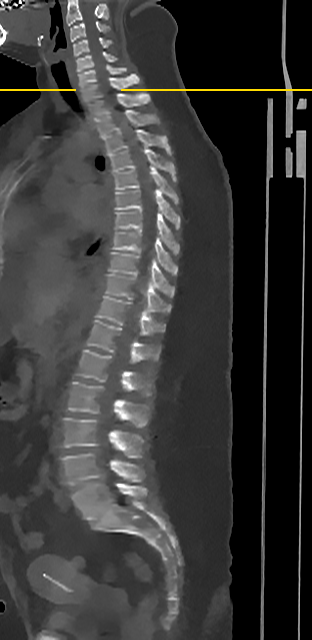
The yellow line on this side view shows where the following axial slice lies.
The line crosses the C7 vertebral body.
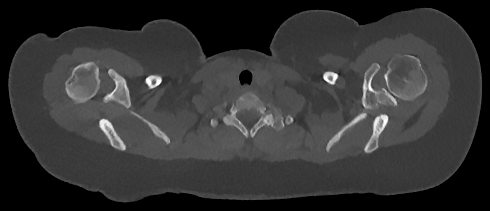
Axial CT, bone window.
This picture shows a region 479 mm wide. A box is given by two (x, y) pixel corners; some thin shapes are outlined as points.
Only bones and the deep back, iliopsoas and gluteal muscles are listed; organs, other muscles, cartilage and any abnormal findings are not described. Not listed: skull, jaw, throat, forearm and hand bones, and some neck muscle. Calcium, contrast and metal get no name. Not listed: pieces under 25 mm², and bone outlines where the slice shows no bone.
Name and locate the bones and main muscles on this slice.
C7: (214, 93)-(266, 113) and (224, 114)-(246, 133) and (251, 116)-(270, 135) and (270, 105)-(278, 113). Part of T1: (267, 114)-(284, 130) and (210, 117)-(220, 129). Left rib 1: (285, 116)-(293, 122). Left clavicle: (322, 70)-(338, 84). Right clavicle: (145, 74)-(163, 87). Left humerus at (383, 54)-(427, 99). Right humerus: (64, 60)-(100, 104). The left scapula is at outline (374, 64) (378, 64) (379, 69) (370, 80) (370, 86) (374, 90) (387, 88) (401, 104) (388, 108) (387, 126) (372, 152) (363, 152) (370, 135) (367, 126) (357, 127) (330, 149) (330, 140) (365, 110) (363, 85) (366, 71). Right scapula: (98, 68)-(132, 113) and (99, 117)-(127, 152) and (147, 123)-(167, 142). The left paraspinal muscles are at (255, 129)-(282, 156). Right paraspinal muscles at (213, 128)-(242, 153).